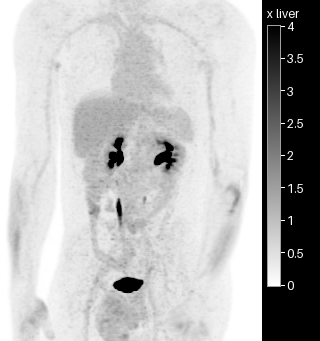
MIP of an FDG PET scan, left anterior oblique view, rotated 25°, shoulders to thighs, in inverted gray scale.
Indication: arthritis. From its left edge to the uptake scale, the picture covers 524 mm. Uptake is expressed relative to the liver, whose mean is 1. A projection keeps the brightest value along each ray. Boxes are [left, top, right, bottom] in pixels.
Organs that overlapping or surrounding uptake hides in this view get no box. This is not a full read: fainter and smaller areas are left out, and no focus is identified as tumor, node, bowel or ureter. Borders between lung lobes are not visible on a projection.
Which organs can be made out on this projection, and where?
[{"structure": "liver", "location": "[69, 95, 150, 164]", "uptake": "around 1.2 on the scale as projected"}, {"structure": "spleen", "location": "[152, 103, 195, 142]", "uptake": "around 0.8 on the scale as projected"}, {"structure": "right kidney", "location": "[95, 126, 129, 179]", "uptake": "peak above the display maximum of 4 x liver"}, {"structure": "left kidney", "location": "[148, 129, 188, 179]", "uptake": "peak above the display maximum of 4 x liver"}, {"structure": "bladder", "location": "[110, 275, 145, 295]", "uptake": "peak above the display maximum of 4 x liver"}]
Further increased uptake at [115, 197, 123, 225] (peak above the display maximum of 4 x liver) lies outside the named organs, though on this projection it may overlap them.